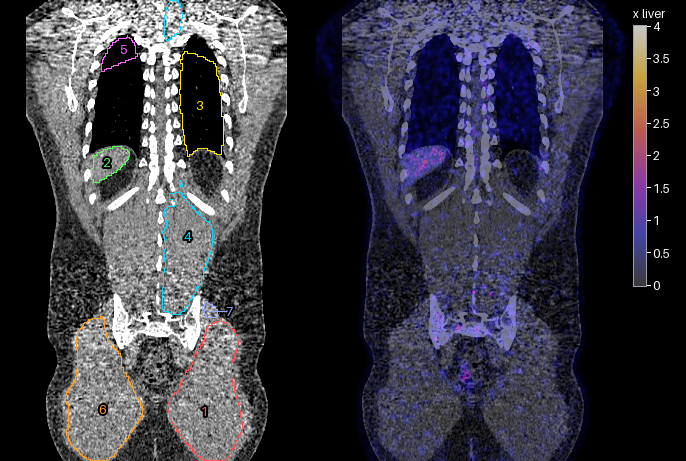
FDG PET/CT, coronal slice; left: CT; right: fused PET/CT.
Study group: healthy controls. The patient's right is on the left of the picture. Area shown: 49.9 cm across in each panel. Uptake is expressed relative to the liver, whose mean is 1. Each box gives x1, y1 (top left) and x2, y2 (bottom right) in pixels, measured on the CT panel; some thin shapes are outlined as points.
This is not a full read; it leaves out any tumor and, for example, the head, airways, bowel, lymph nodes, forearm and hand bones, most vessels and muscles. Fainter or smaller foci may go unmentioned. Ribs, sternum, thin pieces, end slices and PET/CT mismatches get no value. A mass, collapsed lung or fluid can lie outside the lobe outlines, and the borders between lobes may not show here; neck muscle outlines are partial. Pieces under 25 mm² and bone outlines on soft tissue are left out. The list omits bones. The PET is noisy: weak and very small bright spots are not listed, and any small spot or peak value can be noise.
The plane lies in the back part of the trunk.
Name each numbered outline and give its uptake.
1: left gluteus maximus, mean uptake 0.1 times the liver's
2: liver, here 1.0 times the whole liver's mean
3: left lower lobe, mean uptake 0.5 times the liver's
4: left deep back muscles, mean uptake 0.2 times the liver's
5: right upper lobe, mean uptake 0.4 times the liver's
6: right gluteus maximus, mean uptake 0.2 times the liver's
7: left gluteus medius
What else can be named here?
Right lower lobe: x1=90 y1=57 x2=143 y2=154; mean uptake 0.4 times the liver's
Left upper lobe: x1=185 y1=38 x2=215 y2=62
Right deep back muscles: x1=106 y1=192 x2=156 y2=314 and x1=136 y1=3 x2=157 y2=41; mean uptake 0.2 times the liver's
Right gluteus medius: x1=102 y1=301 x2=109 y2=318